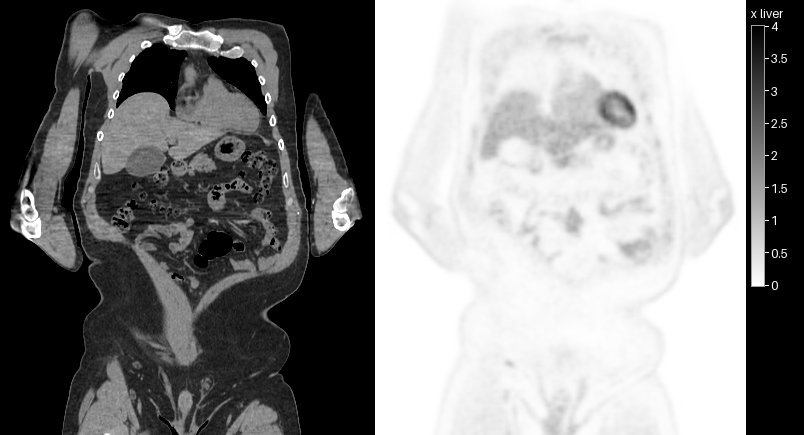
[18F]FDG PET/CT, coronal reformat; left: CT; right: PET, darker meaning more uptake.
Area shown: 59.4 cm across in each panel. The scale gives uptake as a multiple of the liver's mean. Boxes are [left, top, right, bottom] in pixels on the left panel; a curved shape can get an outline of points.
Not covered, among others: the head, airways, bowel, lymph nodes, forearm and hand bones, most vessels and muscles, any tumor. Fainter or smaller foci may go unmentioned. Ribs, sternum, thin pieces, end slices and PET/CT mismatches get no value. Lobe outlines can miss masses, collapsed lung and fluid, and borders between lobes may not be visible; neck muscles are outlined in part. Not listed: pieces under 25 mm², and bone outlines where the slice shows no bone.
The plane lies in the front part of the trunk.
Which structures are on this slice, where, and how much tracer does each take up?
| Structure | Location | Uptake |
|---|---|---|
| gallbladder | [125, 146, 164, 176] | about 0.3 x liver |
| liver | [102, 94, 223, 173] | here 0.9 times the whole liver's mean |
| middle lobe of the right lung | [117, 73, 176, 110] | about 0.2 x liver |
| upper lobe of the left lung | [208, 59, 265, 116] | about 0.2 x liver |
| upper lobe of the right lung | [130, 47, 185, 80] | about 0.2 x liver |
| pancreas | [189, 154, 214, 175] | about 0.5 x liver |
| stomach with its contents | [214, 138, 244, 162] and [174, 163, 186, 176] | about 0.5 x liver |
| heart muscle | outline 228,92 241,92 255,104 259,113 259,121 252,131 241,131 233,128 222,118 219,112 219,105 | about 1.6 x liver |
| right atrium | [176, 86, 189, 118] | about 0.8 x liver |
| left ventricle | [228, 98, 254, 128] | about 1.5 x liver |
| right ventricle | [188, 79, 229, 128] | about 0.9 x liver |
| aorta | [188, 73, 191, 75] | - |
| portal or splenic vein | [169, 141, 174, 145] | - |
| right clavicle | [168, 25, 180, 34] | - |
| right femur | [103, 432, 109, 434] | - |
| left humerus | [333, 187, 352, 213] | about 0.2 x liver |
| right humerus | [21, 189, 37, 220] | about 0.3 x liver |
| sternum | [174, 31, 214, 50] | - |
| right ribs | [141, 41, 150, 47] and [130, 56, 134, 61] and [119, 73, 124, 80] and [114, 91, 118, 99] and [108, 108, 114, 118] and [97, 132, 102, 140] and [95, 164, 99, 178] | - |
| left ribs | [238, 48, 242, 53] and [251, 60, 255, 66] and [259, 76, 264, 84] and [265, 94, 270, 103] and [270, 116, 274, 125] and [279, 139, 283, 148] and [284, 173, 288, 186] | - |